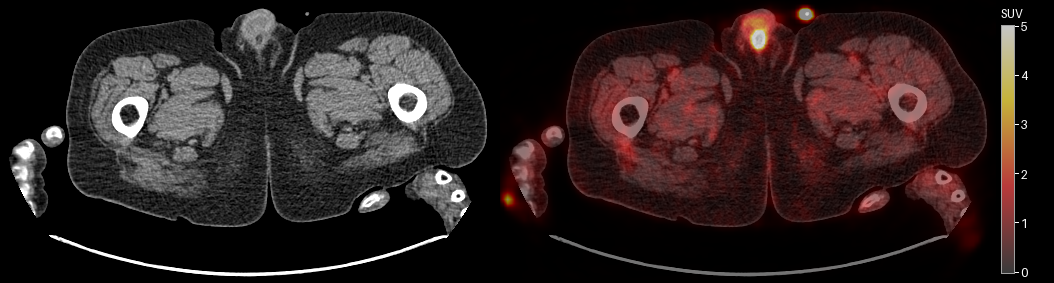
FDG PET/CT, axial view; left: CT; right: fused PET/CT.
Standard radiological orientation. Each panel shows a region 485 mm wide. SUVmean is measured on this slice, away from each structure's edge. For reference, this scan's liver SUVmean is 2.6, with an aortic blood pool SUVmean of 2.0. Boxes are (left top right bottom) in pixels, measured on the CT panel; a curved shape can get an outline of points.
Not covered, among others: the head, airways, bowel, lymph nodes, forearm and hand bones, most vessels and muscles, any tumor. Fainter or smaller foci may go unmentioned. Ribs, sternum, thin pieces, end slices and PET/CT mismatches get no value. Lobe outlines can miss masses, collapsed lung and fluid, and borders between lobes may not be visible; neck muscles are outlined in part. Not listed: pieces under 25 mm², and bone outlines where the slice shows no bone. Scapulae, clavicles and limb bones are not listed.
Upper thighs.
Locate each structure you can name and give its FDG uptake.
[{"structure": "left gluteus maximus", "location": "(356 132 413 167)", "uptake": "SUVmean about 0.6"}, {"structure": "right gluteus maximus", "location": "(124 151 201 194)", "uptake": "SUVmean about 0.6"}]
Focal uptake in the region below the hip bones, near the midline, at (251 30 265 48): peak over SUV 5, where the scale ends. There is a focus of increased uptake in the region below the hip bones, left of the midline (peak over SUV 5, where the scale ends), at (299 9 312 19).